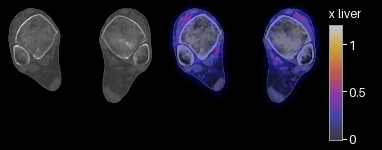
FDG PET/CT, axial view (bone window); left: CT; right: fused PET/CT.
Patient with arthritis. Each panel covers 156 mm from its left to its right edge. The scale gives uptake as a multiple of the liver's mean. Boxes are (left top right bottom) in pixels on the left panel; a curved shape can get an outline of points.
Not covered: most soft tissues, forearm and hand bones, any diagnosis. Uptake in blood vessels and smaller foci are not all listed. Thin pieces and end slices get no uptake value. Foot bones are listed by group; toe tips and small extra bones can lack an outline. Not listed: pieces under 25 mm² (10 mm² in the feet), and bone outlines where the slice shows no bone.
Ankle or foot level.
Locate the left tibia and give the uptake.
At (101 16 146 59); mean uptake 0.1 times the liver's.
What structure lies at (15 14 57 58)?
Right tibia, mean uptake 0.1 times the liver's.
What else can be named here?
Right fibula: (12 43 30 64); mean uptake 0.1 times the liver's
Left fibula: (132 43 149 64)